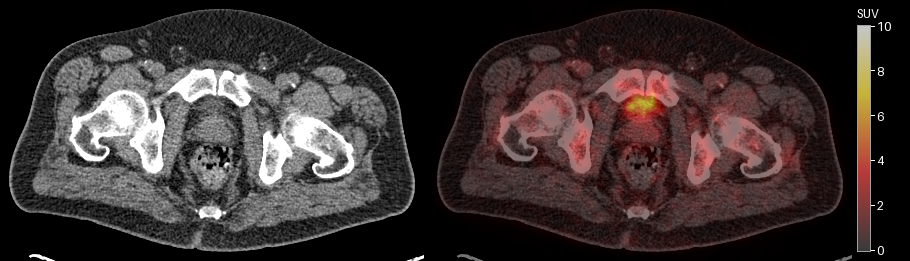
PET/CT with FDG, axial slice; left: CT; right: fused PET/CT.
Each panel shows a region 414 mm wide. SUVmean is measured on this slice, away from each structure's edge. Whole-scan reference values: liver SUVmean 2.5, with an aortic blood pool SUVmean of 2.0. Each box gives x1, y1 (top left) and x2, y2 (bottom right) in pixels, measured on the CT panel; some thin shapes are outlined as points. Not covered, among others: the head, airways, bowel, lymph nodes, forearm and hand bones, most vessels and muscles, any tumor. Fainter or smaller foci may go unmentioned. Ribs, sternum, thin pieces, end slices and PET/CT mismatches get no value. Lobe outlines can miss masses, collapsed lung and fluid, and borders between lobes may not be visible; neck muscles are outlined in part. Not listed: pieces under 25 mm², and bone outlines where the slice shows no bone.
The slice passes through the pelvis.
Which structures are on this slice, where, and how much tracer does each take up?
On this slice:
- Bladder: x1=203 y1=101 x2=218 y2=107
- Left femoral artery: x1=289 y1=73 x2=299 y2=86
- Right femoral artery: x1=143 y1=61 x2=151 y2=70
- Left femoral vein: x1=275 y1=75 x2=288 y2=89
- Right femoral vein: x1=151 y1=62 x2=164 y2=75
- Left gluteus maximus: x1=235 y1=178 x2=373 y2=227; mean SUV 0.7
- Right gluteus maximus: x1=43 y1=158 x2=177 y2=221; mean SUV 0.6
- Left iliopsoas muscle: x1=294 y1=82 x2=334 y2=121; mean SUV 1.0
- Right iliopsoas muscle: x1=109 y1=64 x2=142 y2=86; mean SUV 0.9
- Left ischium: x1=260 y1=131 x2=291 y2=184; mean SUV 2.0
- Left pubis: x1=218 y1=71 x2=250 y2=106; mean SUV 2.7
- Right acetabulum and ischium: x1=131 y1=107 x2=164 y2=172; mean SUV 2.1
- Right pubis: x1=168 y1=70 x2=216 y2=101; mean SUV 2.2
- Right acetabulum: x1=154 y1=99 x2=159 y2=103
- Coccyx or lowest sacrum: x1=197 y1=207 x2=224 y2=218
- Left femur: x1=283 y1=110 x2=353 y2=177; mean SUV 1.2
- Right femur: x1=70 y1=90 x2=147 y2=161; mean SUV 1.2